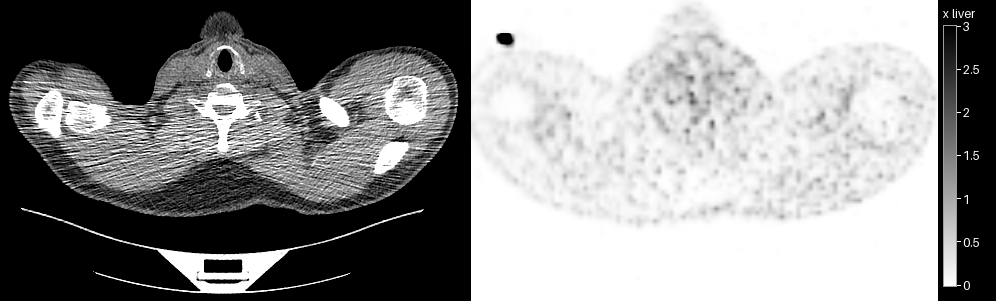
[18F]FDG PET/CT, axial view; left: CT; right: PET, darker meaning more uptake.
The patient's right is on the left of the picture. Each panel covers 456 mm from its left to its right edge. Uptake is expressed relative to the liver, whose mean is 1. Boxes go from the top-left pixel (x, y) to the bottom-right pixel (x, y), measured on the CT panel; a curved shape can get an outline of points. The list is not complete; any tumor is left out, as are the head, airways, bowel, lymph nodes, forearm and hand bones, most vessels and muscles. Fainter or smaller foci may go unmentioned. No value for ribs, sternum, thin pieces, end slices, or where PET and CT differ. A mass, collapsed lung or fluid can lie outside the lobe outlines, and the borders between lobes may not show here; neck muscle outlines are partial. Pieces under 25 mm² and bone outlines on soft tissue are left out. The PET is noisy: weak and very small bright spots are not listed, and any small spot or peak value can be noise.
Lower neck.
Structures:
- Left deep back muscles (part): (230, 121) to (260, 155); mean uptake 0.4 times the liver's
- Right deep back muscles (part): (187, 119) to (215, 152); mean uptake 0.4 times the liver's
- Left clavicle: (320, 97) to (354, 126); mean uptake 0.3 times the liver's
- Right clavicle: (64, 102) to (110, 131); mean uptake 0.5 times the liver's
- Left humerus: (383, 75) to (427, 125); mean uptake 0.1 times the liver's
- Left scapula: (375, 141) to (408, 172) and (366, 114) to (384, 124); mean uptake 0.3 times the liver's
- Right scapula: (36, 90) to (63, 137); mean uptake 0.1 times the liver's
- Vertebrae (parts of three levels): (218, 84) to (234, 89) and outline (208, 93) (221, 98) (240, 93) (244, 104) (260, 101) (260, 105) (229, 124) (224, 149) (218, 146) (219, 129) (215, 119) (202, 114) (188, 100) (200, 99) (204, 103) (208, 100) and (256, 113) to (260, 120); mean uptake 0.5 times the liver's
Focal uptake beside the right arm, where the CT shows air, at (25, 33) to (42, 45): peak above 3 times the liver's mean, the top of the scale. Uptake in or beside an arm can be tracer in a vein, in tubing or on the skin.